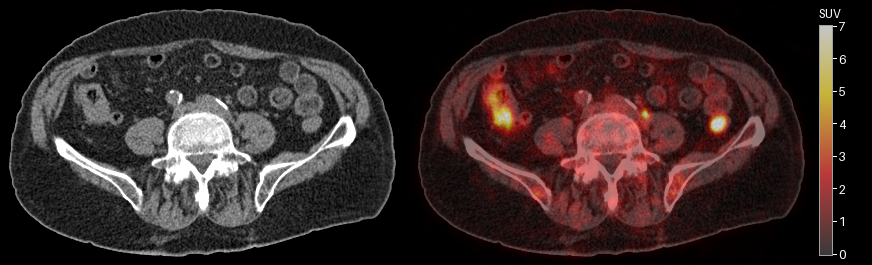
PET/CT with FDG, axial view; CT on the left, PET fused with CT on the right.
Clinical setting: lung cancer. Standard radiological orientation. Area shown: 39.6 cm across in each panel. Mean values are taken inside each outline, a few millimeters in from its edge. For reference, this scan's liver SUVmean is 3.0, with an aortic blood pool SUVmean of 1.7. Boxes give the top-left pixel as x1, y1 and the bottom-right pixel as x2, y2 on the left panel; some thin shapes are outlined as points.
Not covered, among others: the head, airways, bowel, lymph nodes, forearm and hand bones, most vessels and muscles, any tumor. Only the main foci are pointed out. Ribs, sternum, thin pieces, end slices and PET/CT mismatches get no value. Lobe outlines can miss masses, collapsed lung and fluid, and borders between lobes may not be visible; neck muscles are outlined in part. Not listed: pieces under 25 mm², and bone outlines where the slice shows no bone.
Pelvis.
| Structure | Location | Uptake |
|---|---|---|
| left common iliac artery | x1=200 y1=96 x2=231 y2=118 | - |
| right common iliac artery | x1=166 y1=89 x2=183 y2=104 | - |
| left common iliac vein | x1=184 y1=103 x2=213 y2=111 | - |
| right common iliac vein | x1=172 y1=105 x2=183 y2=118 | - |
| left deep back muscles | x1=212 y1=185 x2=253 y2=224 | SUVmean 1.1 |
| right deep back muscles | x1=146 y1=183 x2=196 y2=227 | SUVmean 1.1 |
| left gluteus medius | outline 335,146 342,148 342,156 334,167 294,187 278,190 284,177 | SUVmean 0.7 |
| right gluteus medius | outline 70,163 108,180 117,189 116,195 73,175 69,170 | SUVmean 0.7 |
| left psoas | x1=238 y1=112 x2=273 y2=150 | SUVmean 1.0 |
| left iliopsoas | x1=274 y1=156 x2=282 y2=159 | - |
| right psoas | x1=127 y1=117 x2=163 y2=153 | SUVmean 1.3 |
| left ilium | outline 343,116 350,116 353,120 353,141 327,148 311,161 287,171 258,212 255,189 264,166 296,162 310,156 331,135 | SUVmean 1.6 |
| right ilium | outline 55,137 68,143 84,159 122,172 133,180 142,192 140,210 135,210 108,179 60,155 | SUVmean 1.5 |
| vertebrae (parts of two levels) | outline 201,112 223,120 234,148 249,157 248,161 238,164 236,170 229,167 214,169 213,176 206,182 208,201 203,208 197,195 200,183 193,171 184,168 167,173 165,168 152,165 155,159 166,156 169,151 170,128 181,117 and x1=175 y1=169 x2=186 y2=181 | SUVmean 1.8 |
Further areas of uptake in the abdomen or pelvis: x1=85 y1=107 x2=102 y2=127 and x1=302 y1=116 x2=315 y2=130; highest among them: peak above SUV 7, the top of the scale.